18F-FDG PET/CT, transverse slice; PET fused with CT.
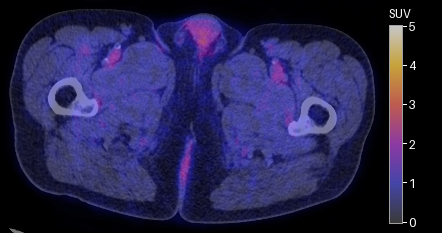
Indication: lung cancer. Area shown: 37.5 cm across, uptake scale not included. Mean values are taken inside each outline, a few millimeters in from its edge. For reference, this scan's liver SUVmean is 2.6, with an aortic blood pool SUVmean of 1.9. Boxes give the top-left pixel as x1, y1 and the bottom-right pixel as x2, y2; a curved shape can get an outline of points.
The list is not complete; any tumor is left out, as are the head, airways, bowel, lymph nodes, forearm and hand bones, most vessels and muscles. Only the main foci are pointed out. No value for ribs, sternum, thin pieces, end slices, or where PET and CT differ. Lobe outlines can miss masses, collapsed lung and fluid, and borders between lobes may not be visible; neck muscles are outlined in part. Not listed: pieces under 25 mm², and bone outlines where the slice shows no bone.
Level of the upper thighs, below the pelvic bones.
The left gluteus maximus is at x1=215 y1=153 x2=326 y2=208, SUVmean about 0.6. Right gluteus maximus, x1=47 y1=133 x2=151 y2=197, SUVmean about 0.6. Left femur x1=289 y1=96 x2=336 y2=136: SUVmean about 0.7. Right femur, x1=48 y1=77 x2=97 y2=116, SUVmean about 0.6.